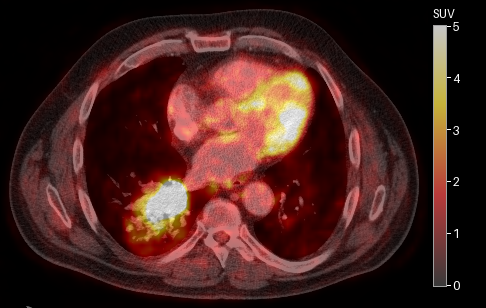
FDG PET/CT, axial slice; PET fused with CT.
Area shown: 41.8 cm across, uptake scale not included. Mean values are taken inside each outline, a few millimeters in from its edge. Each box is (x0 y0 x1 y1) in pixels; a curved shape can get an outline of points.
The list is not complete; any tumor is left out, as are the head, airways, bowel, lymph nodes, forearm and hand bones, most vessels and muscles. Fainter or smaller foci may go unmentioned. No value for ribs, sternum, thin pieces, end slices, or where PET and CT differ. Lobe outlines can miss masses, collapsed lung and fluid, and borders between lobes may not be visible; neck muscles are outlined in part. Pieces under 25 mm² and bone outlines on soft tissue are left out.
Chest.
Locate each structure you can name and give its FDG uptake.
| Structure | Location | Uptake |
|---|---|---|
| lower lobe of the left lung | (255 156 345 258) | mean SUV 0.8 |
| lower lobe of the right lung | outline 135,145 166,147 167,156 178,154 185,164 183,168 157,170 145,182 138,179 139,186 130,200 122,207 114,206 118,211 128,211 120,216 124,238 138,255 122,246 98,217 87,186 86,160 90,151 117,151 and (192 195 207 213) | mean SUV 0.5 |
| middle lobe of the right lung | (84 57 183 155) | mean SUV 0.5 |
| upper lobe of the left lung | (290 70 345 166) | mean SUV 0.5 |
| heart muscle | outline 278,71 302,74 313,88 313,107 302,133 292,146 282,152 269,153 264,147 282,138 295,120 300,91 289,81 281,81 269,90 254,110 241,107 238,99 | mean SUV 3.9 |
| left atrium | (195 128 263 181) | mean SUV 1.4 |
| right atrium | (166 82 202 141) | mean SUV 1.5 |
| left ventricle | (235 82 299 146) | mean SUV 3.0 |
| right ventricle | (200 57 276 100) | mean SUV 1.6 |
| aorta | (243 182 272 215) and (201 101 234 130) | mean SUV 1.6 |
| left paraspinal muscles | (227 253 268 281) | mean SUV 0.7 |
| right paraspinal muscles | (173 251 217 280) | mean SUV 0.9 |
| left scapula | (369 185 384 219) | - |
| right scapula | outline 48,185 57,191 69,219 69,226 64,223 50,204 46,191 | mean SUV 0.8 |
| sternum | (190 34 231 51) | - |
| vertebrae (parts of two levels) | (229 205 239 223) and outline 223,227 236,228 236,237 252,253 251,260 243,257 240,246 227,244 230,235 223,229 213,230 211,233 212,240 216,244 204,241 209,231 and (206 244 228 266) | - |
| right ribs | (116 60 127 74) and (80 84 97 123) and (73 141 82 172) and (80 190 97 232) and outline 199,223 204,232 192,248 174,259 163,260 195,233 | - |
| left ribs | outline 318,65 328,73 339,90 342,98 342,109 335,103 334,96 330,92 and (349 130 359 167) and (343 187 357 227) and outline 244,226 260,246 283,261 305,262 326,255 319,263 299,272 281,269 255,254 240,235 | - |
Increased uptake in the chest, right of the midline covers (136 178 189 236) (peak above the display maximum of SUV 5).